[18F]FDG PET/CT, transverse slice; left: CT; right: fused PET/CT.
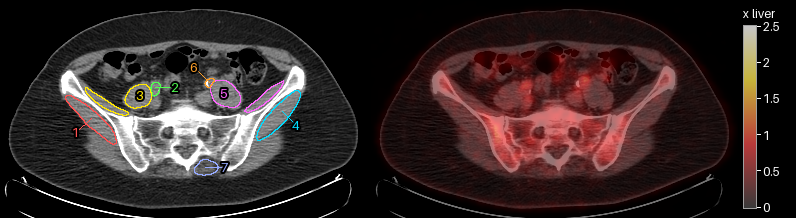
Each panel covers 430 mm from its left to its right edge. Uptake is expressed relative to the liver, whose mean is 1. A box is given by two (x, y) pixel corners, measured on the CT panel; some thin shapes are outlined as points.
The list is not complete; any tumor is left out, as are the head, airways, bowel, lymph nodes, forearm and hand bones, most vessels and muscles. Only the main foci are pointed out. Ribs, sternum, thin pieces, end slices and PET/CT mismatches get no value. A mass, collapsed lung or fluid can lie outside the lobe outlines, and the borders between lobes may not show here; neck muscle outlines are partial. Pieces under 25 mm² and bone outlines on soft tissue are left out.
Pelvis.
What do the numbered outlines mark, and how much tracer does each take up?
1: right gluteus medius, about 0.3 x liver
2: right iliac artery
3: right psoas and iliacus, about 0.4 x liver
4: left gluteus medius, about 0.3 x liver
5: left psoas and iliacus, about 0.3 x liver
6: left iliac artery
7: left paraspinal muscles, about 0.3 x liver
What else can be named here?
Left iliac vein: (195, 92)-(210, 105)
Right iliac vein: (151, 97)-(160, 107)
Right paraspinal muscles: (153, 161)-(183, 178); about 0.3 x liver
Left gluteus maximus: (246, 134)-(281, 167); about 0.2 x liver
Right gluteus maximus: (86, 134)-(126, 169); about 0.3 x liver
Left iliac bone: outline (294, 67) (298, 67) (303, 73) (302, 87) (282, 97) (264, 114) (256, 126) (247, 155) (235, 168) (227, 170) (222, 156) (238, 132) (241, 116) (258, 111) (270, 102) (283, 88); about 0.7 x liver
Right iliac bone: outline (68, 71) (73, 74) (85, 94) (102, 109) (118, 116) (133, 118) (132, 135) (148, 163) (144, 170) (136, 170) (126, 159) (114, 127) (96, 108) (70, 92) (63, 92) (61, 79); about 0.8 x liver
Sacrum: (133, 102)-(239, 169); about 0.7 x liver